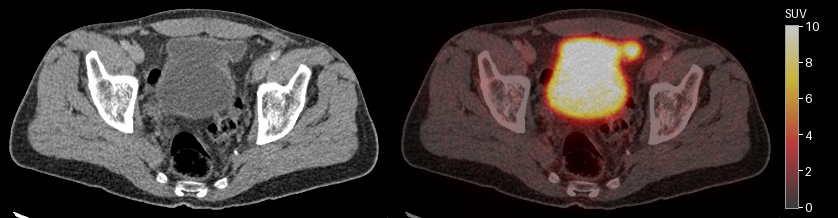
[18F]FDG PET/CT, axial slice; left: CT; right: fused PET/CT.
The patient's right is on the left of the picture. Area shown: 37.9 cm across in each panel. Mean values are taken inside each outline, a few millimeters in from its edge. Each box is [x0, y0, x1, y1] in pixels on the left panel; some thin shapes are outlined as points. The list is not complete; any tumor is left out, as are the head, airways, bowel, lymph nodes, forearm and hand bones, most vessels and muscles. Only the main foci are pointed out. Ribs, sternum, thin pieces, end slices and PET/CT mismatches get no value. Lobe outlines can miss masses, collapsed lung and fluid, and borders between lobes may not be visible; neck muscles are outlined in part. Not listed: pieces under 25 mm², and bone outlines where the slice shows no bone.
Pelvic level.
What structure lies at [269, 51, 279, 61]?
Left external iliac or femoral artery.
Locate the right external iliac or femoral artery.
At [121, 40, 130, 48].
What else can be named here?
Left ilium: [257, 65, 310, 144]; SUVmean 0.9
Right ilium: [86, 51, 137, 131]; SUVmean 0.9
Left iliopsoas: [268, 48, 324, 81]; SUVmean 0.7
Left gluteus minimus: outline 322,71 331,75 324,110 301,133 288,138 312,101 315,83; SUVmean 0.5
Sacrum: [175, 182, 207, 196] and [215, 179, 227, 187] and [157, 172, 167, 182]
Right external iliac vein: [129, 45, 144, 62]
Left gluteus maximus: outline 349,135 353,135 353,148 339,161 295,168 244,191 229,188 243,169 278,152 294,146 333,142; SUVmean 0.5
Right iliopsoas: [77, 34, 131, 74]; SUVmean 0.8
Left gluteus medius: [292, 80, 353, 145]; SUVmean 0.6
Right gluteus minimus: outline 69,54 76,60 80,91 96,109 102,122 81,113 69,101 61,71 63,58; SUVmean 0.6
Left external iliac vein: [254, 57, 270, 79]; SUVmean 1.4
Urinary bladder: [156, 39, 235, 113]; peak above SUV 10, the top of the scale
Right gluteus medius: [38, 65, 84, 133]; SUVmean 0.5
Right gluteus maximus: outline 38,117 63,134 96,140 130,152 153,175 159,190 146,190 94,162 41,151 32,141 32,128; SUVmean 0.5
On PET there is increased uptake at [153, 37, 250, 120], in or next to the urinary bladder (peak above SUV 10, the top of the scale).